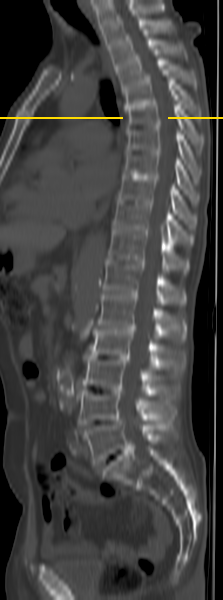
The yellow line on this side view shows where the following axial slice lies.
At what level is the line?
Level: T6.
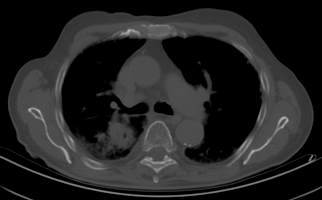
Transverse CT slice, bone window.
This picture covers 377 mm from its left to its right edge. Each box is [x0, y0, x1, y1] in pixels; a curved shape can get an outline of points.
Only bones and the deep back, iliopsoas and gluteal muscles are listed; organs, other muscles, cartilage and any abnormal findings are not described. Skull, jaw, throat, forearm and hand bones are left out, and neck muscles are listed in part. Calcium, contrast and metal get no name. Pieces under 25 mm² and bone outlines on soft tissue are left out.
[{"structure": "part of T5", "location": "[153, 176, 157, 182]"}, {"structure": "T6 vertebra", "location": "[143, 121, 172, 152] and [140, 157, 176, 172]"}, {"structure": "left 3rd rib", "location": "[233, 43, 252, 59]"}, {"structure": "left 4th rib", "location": "[260, 73, 268, 93]"}, {"structure": "left 5th rib", "location": "[257, 107, 265, 125]"}, {"structure": "left 6th rib", "location": "[228, 138, 252, 165]"}, {"structure": "right 3rd rib", "location": "[55, 63, 66, 97]"}, {"structure": "right 4th rib", "location": "[56, 112, 63, 131]"}, {"structure": "right 5th rib", "location": "[64, 135, 74, 150]"}, {"structure": "right 6th rib", "location": "[84, 158, 105, 169]"}, {"structure": "sternum", "location": "[142, 24, 172, 37]"}, {"structure": "left scapula", "location": "outline 283,116 288,119 287,122 274,134 266,145 255,151 244,163 251,150 260,147 270,137 276,128 278,120"}, {"structure": "right scapula", "location": "outline 31,107 37,108 41,112 48,135 56,144 62,146 67,151 70,162 63,151 50,141 43,122 28,110"}, {"structure": "left deep back muscles", "location": "[162, 167, 188, 179]"}, {"structure": "right deep back muscles", "location": "[124, 166, 151, 179]"}]